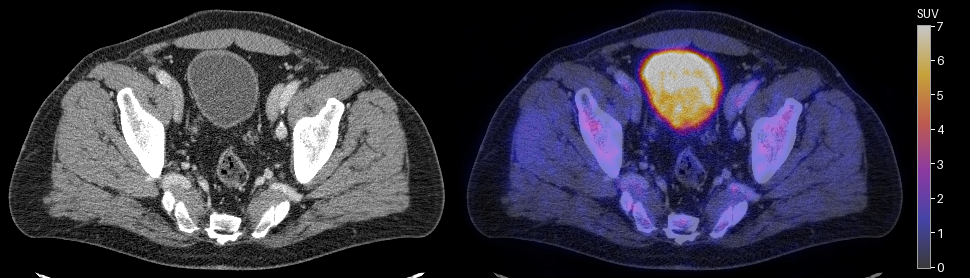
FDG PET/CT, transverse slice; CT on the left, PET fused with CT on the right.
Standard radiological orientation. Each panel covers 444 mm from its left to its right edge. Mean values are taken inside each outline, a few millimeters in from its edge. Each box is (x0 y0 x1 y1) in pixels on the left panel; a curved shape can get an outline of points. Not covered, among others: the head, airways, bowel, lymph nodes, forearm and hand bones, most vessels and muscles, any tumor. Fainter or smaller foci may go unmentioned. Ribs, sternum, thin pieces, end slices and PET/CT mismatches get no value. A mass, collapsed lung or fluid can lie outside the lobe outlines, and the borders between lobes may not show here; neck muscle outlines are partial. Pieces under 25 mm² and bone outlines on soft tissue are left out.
Pelvic level.
| Structure | Location | Uptake |
|---|---|---|
| urinary bladder | (188 51 257 125) | peak over SUV 7, where the scale ends |
| left external iliac or femoral artery | (278 80 299 113) | - |
| left external iliac artery | (275 122 287 138) | - |
| right external iliac or femoral artery | (157 71 170 85) | - |
| left external iliac vein | (266 85 284 119) | - |
| right iliac vein | (168 80 182 122) | SUVmean about 1.1 |
| left gluteus maximus | outline 399,182 404,186 405,199 396,210 331,225 296,241 278,244 272,239 323,203 365,186 | SUVmean about 0.7 |
| right gluteus maximus | outline 58,165 80,182 111,196 130,200 161,217 173,228 176,234 173,241 155,241 122,225 54,210 49,205 49,197 52,174 | SUVmean about 0.7 |
| left gluteus medius | (314 109 402 196) | SUVmean about 0.9 |
| right gluteus medius | (57 100 137 187) | SUVmean about 1.2 |
| left gluteus minimus | outline 355,102 365,105 358,139 338,164 325,170 342,141 349,111 | SUVmean about 0.8 |
| right gluteus minimus | outline 97,92 107,97 114,125 136,157 137,167 129,164 95,122 92,99 | SUVmean about 0.9 |
| left iliopsoas | (289 72 356 119) | SUVmean about 0.8 |
| right iliopsoas | (106 66 168 119) | SUVmean about 0.8 |
| left ilium | (293 98 344 183) and (275 200 289 224) | SUVmean about 1.8 |
| right ilium | (117 88 163 178) and (161 191 174 210) | SUVmean about 1.8 |
| sacrum | (206 214 240 244) and (175 204 197 232) and (252 207 274 238) | SUVmean about 1.5 |